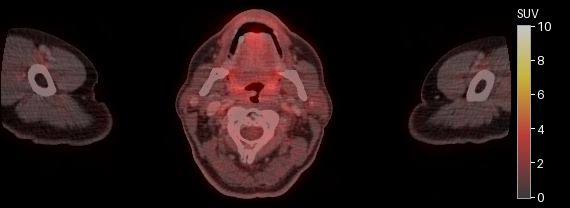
18F-FDG PET/CT, axial view; fused image.
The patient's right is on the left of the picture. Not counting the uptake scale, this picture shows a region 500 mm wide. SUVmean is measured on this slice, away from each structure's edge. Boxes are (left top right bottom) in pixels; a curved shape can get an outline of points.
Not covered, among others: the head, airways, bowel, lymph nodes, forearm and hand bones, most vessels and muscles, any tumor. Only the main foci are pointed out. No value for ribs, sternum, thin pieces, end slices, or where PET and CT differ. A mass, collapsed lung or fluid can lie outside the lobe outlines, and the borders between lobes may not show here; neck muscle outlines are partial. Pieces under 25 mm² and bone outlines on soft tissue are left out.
Level of the upper cervical spine.
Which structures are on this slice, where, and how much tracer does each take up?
The left humerus is at (467 69 494 100), SUVmean 0.7. Right humerus, (28 63 54 95), SUVmean 0.6. Cervical vertebra (228 108 277 162): SUVmean 1.6.